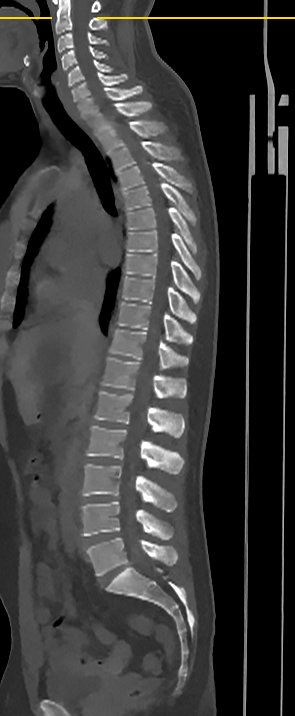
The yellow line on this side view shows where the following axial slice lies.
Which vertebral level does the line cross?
The line crosses the C2 vertebral body.
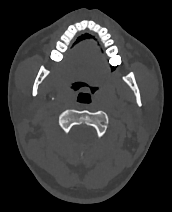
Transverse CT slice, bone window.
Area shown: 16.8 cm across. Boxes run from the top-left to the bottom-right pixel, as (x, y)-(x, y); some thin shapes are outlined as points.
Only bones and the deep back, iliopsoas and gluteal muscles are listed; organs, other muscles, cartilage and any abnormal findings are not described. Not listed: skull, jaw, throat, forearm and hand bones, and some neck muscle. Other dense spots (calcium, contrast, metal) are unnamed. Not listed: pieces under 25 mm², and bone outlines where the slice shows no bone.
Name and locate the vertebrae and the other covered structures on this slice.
C2 vertebra: (60, 109)-(108, 159)